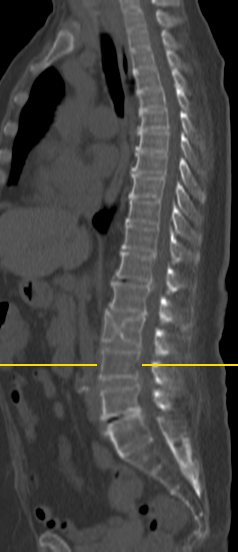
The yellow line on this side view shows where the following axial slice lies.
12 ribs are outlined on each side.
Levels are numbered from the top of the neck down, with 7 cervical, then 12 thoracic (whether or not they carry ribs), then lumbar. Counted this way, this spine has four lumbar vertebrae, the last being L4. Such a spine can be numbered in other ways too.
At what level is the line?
The line crosses the L3 vertebral body.
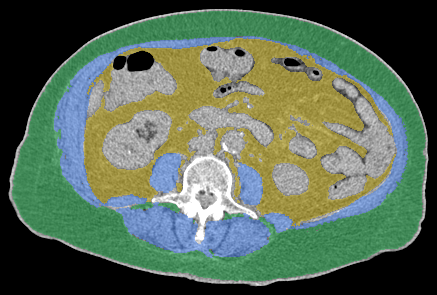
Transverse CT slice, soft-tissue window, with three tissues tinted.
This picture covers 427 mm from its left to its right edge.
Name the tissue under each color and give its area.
Yellow: visceral fat, 213 cm²
Blue: skeletal muscle, 138 cm²
Green: subcutaneous fat, 292 cm²